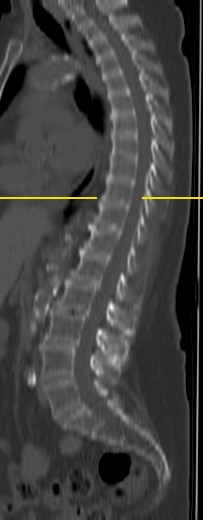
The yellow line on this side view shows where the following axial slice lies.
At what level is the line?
The line crosses the T10 vertebral body.
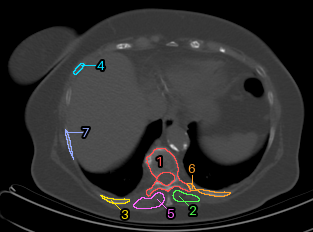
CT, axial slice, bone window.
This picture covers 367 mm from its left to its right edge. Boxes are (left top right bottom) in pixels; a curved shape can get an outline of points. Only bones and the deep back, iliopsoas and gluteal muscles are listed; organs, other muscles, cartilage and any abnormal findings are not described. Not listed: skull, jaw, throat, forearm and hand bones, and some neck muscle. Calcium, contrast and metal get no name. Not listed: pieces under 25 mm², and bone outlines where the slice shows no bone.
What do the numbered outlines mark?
1: T10 vertebra
2: left deep back muscles
3: right 10th rib
4: right 7th rib
5: right deep back muscles
6: left 10th rib
7: right 9th rib
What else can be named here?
Part of T9: (166 197 171 205)
Left 7th rib: (257 66 265 76)
Left 8th rib: (268 92 272 104)
Left 9th rib: (268 127 274 148)
Right 8th rib: (66 88 70 104)